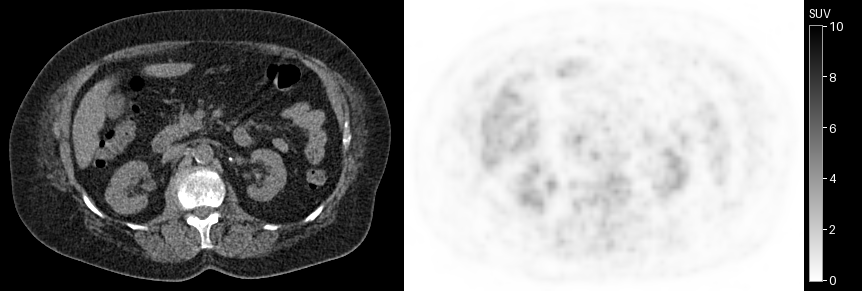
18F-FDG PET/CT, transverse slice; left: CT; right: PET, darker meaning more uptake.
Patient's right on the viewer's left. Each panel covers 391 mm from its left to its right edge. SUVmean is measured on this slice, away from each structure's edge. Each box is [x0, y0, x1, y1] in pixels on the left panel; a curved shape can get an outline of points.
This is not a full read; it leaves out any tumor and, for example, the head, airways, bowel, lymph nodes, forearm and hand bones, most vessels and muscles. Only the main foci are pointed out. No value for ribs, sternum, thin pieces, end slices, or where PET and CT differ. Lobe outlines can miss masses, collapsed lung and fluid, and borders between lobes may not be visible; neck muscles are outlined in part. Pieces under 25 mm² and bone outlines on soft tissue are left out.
Abdomen.
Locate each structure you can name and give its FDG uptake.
Gallbladder, [105, 93, 125, 120], SUVmean 1.7. The left kidney is at [246, 149, 285, 201], SUVmean 2.3. Right kidney [105, 161, 147, 214]: SUVmean 2.1. Liver [72, 75, 119, 169] and [142, 62, 193, 77]: SUVmean 2.0. Pancreas [166, 112, 201, 137]: SUVmean 1.1. Aorta [192, 142, 213, 163]: SUVmean 1.2. Inferior vena cava at [163, 144, 182, 158]. Left deep back muscles [212, 221, 268, 255]: SUVmean 0.7. Right deep back muscles [140, 224, 199, 258]: SUVmean 1.0. The left psoas is at [228, 189, 235, 206]. Right psoas at [165, 190, 176, 215]. Vertebra, [180, 172, 225, 208] and [187, 215, 217, 248], SUVmean 1.8. Right ribs at [85, 196, 102, 217] and [128, 224, 147, 229]. Left ribs at [343, 135, 350, 148] and [305, 207, 321, 222] and [263, 226, 276, 229].